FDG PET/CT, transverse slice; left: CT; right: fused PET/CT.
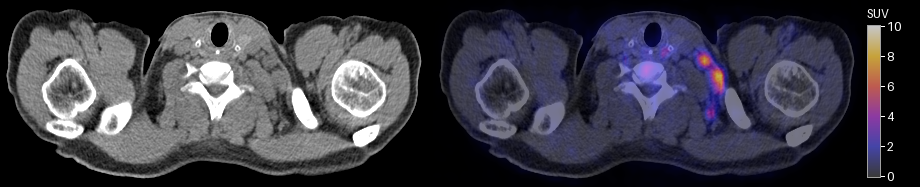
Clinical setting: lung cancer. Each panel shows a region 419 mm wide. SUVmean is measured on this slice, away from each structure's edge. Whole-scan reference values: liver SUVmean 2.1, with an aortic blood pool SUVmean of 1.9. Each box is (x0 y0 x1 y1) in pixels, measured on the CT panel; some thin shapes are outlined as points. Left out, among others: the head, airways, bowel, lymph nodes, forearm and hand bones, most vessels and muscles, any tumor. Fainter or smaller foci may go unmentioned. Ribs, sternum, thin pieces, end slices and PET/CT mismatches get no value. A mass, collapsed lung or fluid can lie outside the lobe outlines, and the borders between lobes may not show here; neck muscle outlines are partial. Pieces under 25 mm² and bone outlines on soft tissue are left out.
Lower neck.
On this slice:
- Left thyroid lobe: (239 36 244 46)
- Left deep back muscles (part): (223 101 251 137); SUVmean about 0.7
- Right deep back muscles (part): (177 98 207 133); SUVmean about 0.6
- Left clavicle: (293 90 318 129); SUVmean about 0.6
- Right clavicle: (97 103 130 133); SUVmean about 0.6
- Left humerus: (331 60 385 118); SUVmean about 0.3
- Right humerus: (42 58 95 119); SUVmean about 0.3
- Left scapula: (353 124 379 145); SUVmean about 0.3
- Right scapula: (47 118 82 137); SUVmean about 0.4
- Cervical vertebrae (parts of two levels): (200 62 229 78) and (186 65 197 76) and outline 230,73 233,85 251,86 252,90 229,99 217,119 210,118 209,106 200,93 181,90 187,83 199,83 210,97 217,99 229,87 221,82 and (200 76 208 82); SUVmean about 1.2
A focus of increased uptake lies in the lower neck, far left of the midline, at (264 51 291 94); peak SUV 8.4 in this picture. Focal uptake in the lower neck, far left of the midline, at (274 106 281 117): peak SUV 4.2 in this picture. A focus of increased uptake lies in the lower neck, left of the midline, in front of the spine, at (228 48 235 56); peak SUV 3.4 in this picture.